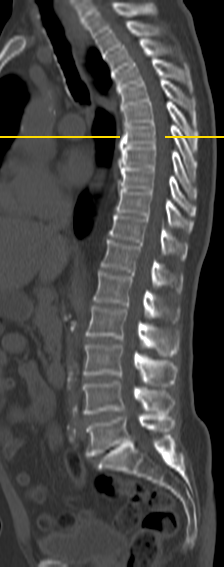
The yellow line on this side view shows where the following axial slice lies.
Level: T7.
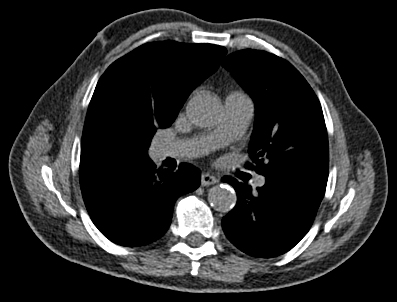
Axial CT, soft-tissue window.
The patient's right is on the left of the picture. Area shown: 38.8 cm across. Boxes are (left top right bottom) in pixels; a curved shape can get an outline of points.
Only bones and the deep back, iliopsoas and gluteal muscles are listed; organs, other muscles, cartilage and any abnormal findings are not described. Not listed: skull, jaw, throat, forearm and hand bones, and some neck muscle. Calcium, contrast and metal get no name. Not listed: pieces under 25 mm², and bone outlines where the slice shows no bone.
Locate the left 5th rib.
At (320 94 332 134).
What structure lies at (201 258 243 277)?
Left deep back muscles.
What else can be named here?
Right deep back muscles: (147 254 189 273)
Sternum: (191 30 230 45)
Right 6th rib: (72 138 80 174)
Part of T6: (192 261 199 274)
Left 7th rib: outline 315,226 317,226 316,233 299,254 287,260 285,264 275,264 282,260 284,255 291,251
Right 5th rib: (83 75 95 107)
Right scapula: outline 43,166 47,166 51,170 54,187 62,200 74,211 74,214 66,210 57,195 46,185 41,174
Left scapula: (325 189 354 230)
Left 6th rib: (326 169 336 199)
T7 vertebra: (178 197 212 237) and (170 243 215 259)
Right 7th rib: outline 83,214 110,243 131,253 112,253 101,247 87,230